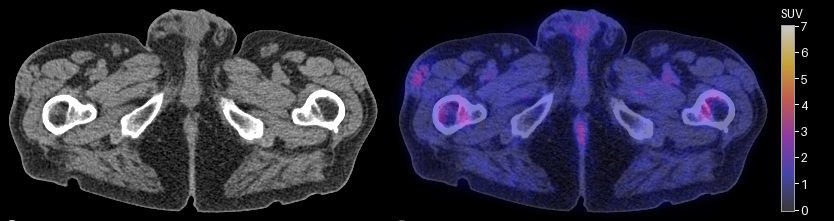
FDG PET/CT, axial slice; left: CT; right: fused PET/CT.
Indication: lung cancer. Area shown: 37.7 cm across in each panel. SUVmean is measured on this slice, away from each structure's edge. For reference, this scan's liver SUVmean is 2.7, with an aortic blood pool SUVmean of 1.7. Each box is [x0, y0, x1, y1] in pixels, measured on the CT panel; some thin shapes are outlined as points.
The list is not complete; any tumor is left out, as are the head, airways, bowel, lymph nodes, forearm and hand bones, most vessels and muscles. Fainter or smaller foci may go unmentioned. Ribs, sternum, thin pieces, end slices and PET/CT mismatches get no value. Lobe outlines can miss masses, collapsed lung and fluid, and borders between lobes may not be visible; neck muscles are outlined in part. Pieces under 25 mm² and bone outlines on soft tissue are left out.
Pelvis.
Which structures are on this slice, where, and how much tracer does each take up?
The left gluteus maximus is at [228, 151, 326, 195], SUVmean 0.9. Right gluteus maximus, [62, 148, 158, 190], SUVmean 0.9. Left inferior pubic (ischiopubic) ramus and ischium [221, 97, 263, 139]: SUVmean 1.0. Right inferior pubic (ischiopubic) ramus and ischium, [120, 93, 163, 138], SUVmean 1.0. Left femur, [292, 90, 344, 131], SUVmean 1.6. The right femur is at [42, 94, 95, 134], SUVmean 1.9.